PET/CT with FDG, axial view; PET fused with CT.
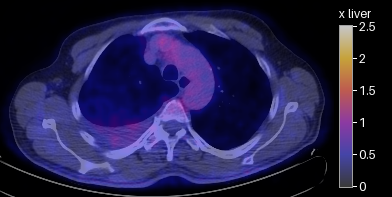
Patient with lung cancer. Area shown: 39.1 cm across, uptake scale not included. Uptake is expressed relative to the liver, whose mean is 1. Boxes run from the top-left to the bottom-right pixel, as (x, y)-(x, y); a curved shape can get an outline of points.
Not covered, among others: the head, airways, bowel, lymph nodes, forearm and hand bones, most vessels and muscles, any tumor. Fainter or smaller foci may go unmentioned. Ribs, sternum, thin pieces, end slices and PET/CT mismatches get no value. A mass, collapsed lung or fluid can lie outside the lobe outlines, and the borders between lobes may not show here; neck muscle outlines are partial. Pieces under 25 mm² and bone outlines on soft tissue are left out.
Chest.
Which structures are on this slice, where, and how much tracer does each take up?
Structures:
Left lower lobe: (192, 118)-(255, 149); mean uptake 0.2 times the liver's
Left upper lobe: (186, 31)-(270, 128); mean uptake 0.2 times the liver's
Right upper lobe: (79, 36)-(178, 127); mean uptake 0.4 times the liver's
Aorta: (174, 46)-(214, 109); mean uptake 0.7 times the liver's
Left deep back muscles: (175, 142)-(199, 161); mean uptake 0.4 times the liver's
Right deep back muscles: (141, 143)-(165, 163); mean uptake 0.4 times the liver's
Left scapula: outline (290, 102) (295, 102) (297, 106) (286, 114) (280, 131) (254, 154) (251, 163) (244, 163) (243, 160) (246, 157) (251, 155) (279, 130) (283, 122) (285, 107)
Right scapula: outline (45, 119) (54, 120) (61, 142) (75, 154) (94, 163) (108, 162) (112, 169) (94, 167) (81, 172) (78, 159) (61, 145) (51, 128) (43, 126)
Sternum: (142, 17)-(185, 32)
Vertebrae (parts of two levels): (160, 100)-(187, 122) and (144, 126)-(166, 149) and (176, 129)-(184, 135) and (163, 135)-(182, 160) and (187, 138)-(197, 149); mean uptake 0.7 times the liver's
Right ribs: (85, 41)-(110, 77) and (73, 102)-(79, 119) and outline (155, 118) (158, 120) (156, 129) (140, 147) (121, 157) (108, 156) (109, 152) (124, 149) (135, 142) (154, 123) and (82, 132)-(94, 145)
Left ribs: (210, 26)-(226, 37) and (256, 55)-(270, 76) and (270, 96)-(277, 118) and outline (187, 124) (207, 144) (222, 151) (237, 149) (259, 137) (241, 154) (223, 158) (202, 149)